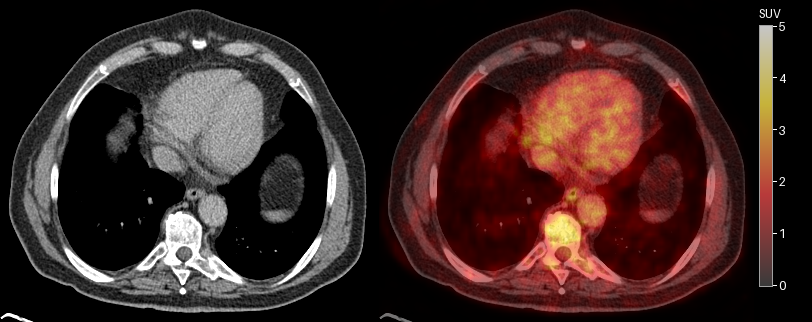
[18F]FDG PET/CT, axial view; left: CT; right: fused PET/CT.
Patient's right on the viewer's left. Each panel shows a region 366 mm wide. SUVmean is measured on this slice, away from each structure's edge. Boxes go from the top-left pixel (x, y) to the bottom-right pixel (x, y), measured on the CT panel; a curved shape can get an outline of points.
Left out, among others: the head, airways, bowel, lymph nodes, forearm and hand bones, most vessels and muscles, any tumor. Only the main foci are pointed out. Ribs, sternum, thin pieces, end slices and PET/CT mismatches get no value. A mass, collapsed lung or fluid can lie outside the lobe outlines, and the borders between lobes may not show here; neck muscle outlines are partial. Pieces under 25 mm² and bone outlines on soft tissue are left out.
The slice passes through the chest.
Left lower lobe (216, 124) to (326, 278): SUVmean about 0.7. The right lower lobe is at (58, 131) to (183, 269), SUVmean about 0.7. The right middle lobe is at (70, 85) to (139, 138) and (130, 114) to (142, 147), SUVmean about 0.4. The left upper lobe is at (281, 91) to (314, 124). Spleen: (270, 211) to (283, 218). Myocardium, (200, 80) to (265, 170), SUVmean about 1.9. Right atrium, (147, 116) to (191, 167), SUVmean about 2.8. Left ventricle (213, 88) to (255, 156): SUVmean about 2.4. The right ventricle is at (160, 68) to (242, 133), SUVmean about 2.2. The aorta is at (198, 194) to (228, 226), SUVmean about 2.4. Inferior vena cava at (152, 148) to (180, 170). Left deep back muscles, (187, 274) to (231, 293), SUVmean about 1.0. The right deep back muscles are at (135, 270) to (177, 290), SUVmean about 1.3. Vertebrae (parts of two levels), (163, 213) to (215, 278) and (172, 267) to (189, 283), SUVmean about 3.3. Right ribs: outline (101, 65) (108, 73) (83, 96) (72, 115) (67, 118) (76, 94) and (52, 167) to (57, 200) and (136, 243) to (166, 270) and outline (66, 248) (87, 267) (105, 274) (112, 280) (96, 281) (84, 275) (70, 261). Left ribs: (290, 79) to (312, 104) and (327, 167) to (334, 204) and outline (317, 239) (320, 239) (319, 244) (305, 266) (288, 280) (278, 284) (295, 269) (298, 262) and outline (202, 250) (226, 265) (240, 277) (241, 282) (220, 276) (203, 255).